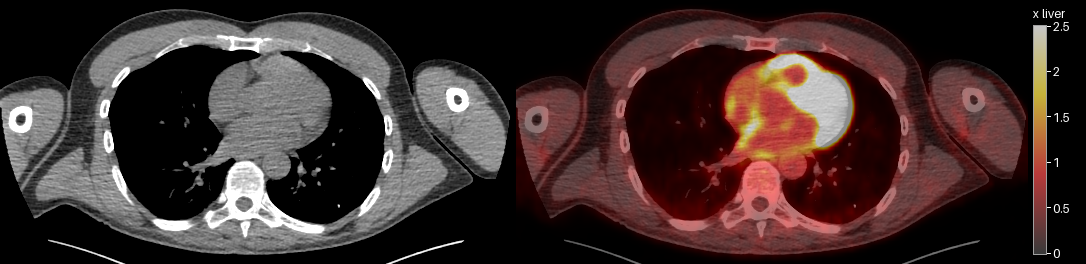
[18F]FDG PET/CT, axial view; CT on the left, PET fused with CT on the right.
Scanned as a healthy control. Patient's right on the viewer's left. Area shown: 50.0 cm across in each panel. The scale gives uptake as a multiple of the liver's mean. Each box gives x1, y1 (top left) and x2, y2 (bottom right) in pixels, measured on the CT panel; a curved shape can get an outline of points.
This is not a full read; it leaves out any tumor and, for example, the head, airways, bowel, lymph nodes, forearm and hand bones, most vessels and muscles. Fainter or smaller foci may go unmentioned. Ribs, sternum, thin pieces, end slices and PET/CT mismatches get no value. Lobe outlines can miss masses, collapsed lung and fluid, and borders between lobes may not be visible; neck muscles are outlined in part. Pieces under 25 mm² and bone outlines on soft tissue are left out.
The slice passes through the chest.
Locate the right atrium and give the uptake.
At x1=208 y1=68 x2=242 y2=123; about 1.2 x liver.
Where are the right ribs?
At x1=157 y1=43 x2=179 y2=56 and x1=112 y1=67 x2=128 y2=86 and x1=101 y1=100 x2=108 y2=116 and x1=104 y1=131 x2=113 y2=152 and x1=112 y1=167 x2=130 y2=201 and x1=219 y1=194 x2=225 y2=203 and x1=152 y1=219 x2=193 y2=229.
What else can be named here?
Left ribs: x1=315 y1=50 x2=330 y2=58 and x1=363 y1=77 x2=379 y2=98 and x1=385 y1=116 x2=391 y2=133 and x1=383 y1=150 x2=391 y2=170 and x1=360 y1=188 x2=379 y2=215 and outline 265,193 282,213 304,224 320,225 323,230 307,232 282,223 264,205 262,200
Left atrium: x1=229 y1=113 x2=297 y2=150; about 1.0 x liver
Aorta: x1=241 y1=86 x2=269 y2=115 and x1=262 y1=152 x2=291 y2=180; about 0.9 x liver
Upper lobe of the left lung: x1=282 y1=52 x2=384 y2=160; about 0.3 x liver
Left paraspinal muscles: x1=251 y1=222 x2=293 y2=241; about 0.4 x liver
Right ventricle: x1=255 y1=56 x2=310 y2=90; about 1.8 x liver
Lower lobe of the right lung: x1=120 y1=133 x2=232 y2=218; about 0.3 x liver
Heart muscle: x1=280 y1=77 x2=333 y2=133; above the display maximum of 2.5 x liver
Left ventricle: x1=275 y1=96 x2=314 y2=124
Left humerus: x1=446 y1=88 x2=468 y2=111; about 0.3 x liver
Lower lobe of the left lung: x1=269 y1=146 x2=381 y2=223; about 0.3 x liver
Middle lobe of the right lung: x1=109 y1=50 x2=234 y2=155 and x1=244 y1=53 x2=258 y2=59; about 0.2 x liver
Vertebrae (parts of two levels): x1=208 y1=162 x2=279 y2=227 and x1=241 y1=222 x2=248 y2=236; about 0.8 x liver
Sternum: x1=228 y1=36 x2=261 y2=51
Upper lobe of the right lung: x1=176 y1=46 x2=252 y2=62 and x1=118 y1=155 x2=126 y2=160
Right humerus: x1=9 y1=106 x2=31 y2=132; about 0.2 x liver
Right paraspinal muscles: x1=198 y1=221 x2=240 y2=241; about 0.4 x liver